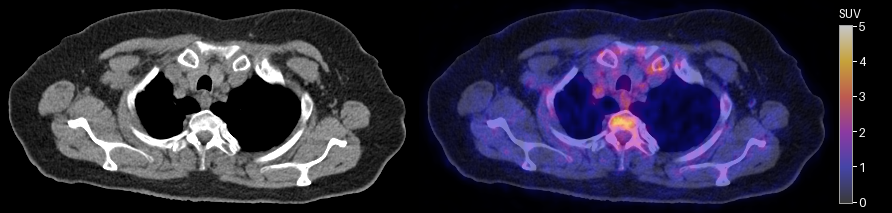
PET/CT with FDG, axial slice; CT on the left, PET fused with CT on the right.
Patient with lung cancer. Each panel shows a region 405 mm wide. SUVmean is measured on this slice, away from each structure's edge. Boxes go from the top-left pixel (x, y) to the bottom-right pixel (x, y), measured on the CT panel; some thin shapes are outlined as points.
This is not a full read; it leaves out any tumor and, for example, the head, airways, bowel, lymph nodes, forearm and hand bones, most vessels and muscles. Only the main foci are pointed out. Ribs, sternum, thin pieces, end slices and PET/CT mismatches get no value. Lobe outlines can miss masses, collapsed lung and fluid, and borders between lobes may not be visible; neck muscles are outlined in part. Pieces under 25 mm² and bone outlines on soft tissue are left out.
The slice passes through the thoracic inlet.
Left upper lobe (212, 76) to (300, 149): SUVmean 0.7. The right upper lobe is at (136, 73) to (198, 137), SUVmean 0.7. Left thyroid lobe at (207, 67) to (223, 86). Right thyroid lobe: (188, 68) to (206, 84). The left deep back muscles are at (207, 150) to (235, 172), SUVmean 0.9. Right deep back muscles (172, 147) to (197, 168): SUVmean 1.0. Left clavicle (232, 55) to (250, 70): SUVmean 2.0. Right clavicle (178, 48) to (199, 67): SUVmean 1.7. The left scapula is at outline (332, 138) (344, 141) (345, 145) (332, 146) (326, 155) (308, 170) (308, 184) (297, 183) (297, 168) (278, 166) (287, 163) (301, 164) (317, 159). Right scapula: outline (80, 117) (86, 120) (97, 138) (123, 146) (114, 148) (110, 153) (115, 169) (103, 166) (105, 153) (84, 128) (69, 125) (70, 120). Sternum at (196, 42) to (238, 58). The vertebrae (parts of two levels) are at (190, 110) to (221, 129) and (207, 129) to (234, 155) and (187, 133) to (197, 142) and (190, 141) to (198, 149) and (173, 141) to (186, 151) and (201, 155) to (203, 168). Right ribs: (128, 69) to (157, 106) and outline (187, 129) (185, 135) (179, 138) (173, 146) (153, 145) (142, 140) (133, 131) (135, 130) (150, 138) (171, 138) (172, 140). Left ribs: (256, 59) to (283, 83) and (301, 93) to (312, 120) and (222, 125) to (238, 149) and (261, 130) to (301, 160).